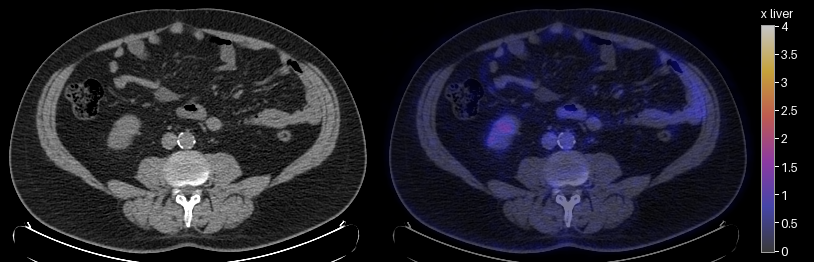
PET/CT with FDG, transverse slice; CT on the left, PET fused with CT on the right.
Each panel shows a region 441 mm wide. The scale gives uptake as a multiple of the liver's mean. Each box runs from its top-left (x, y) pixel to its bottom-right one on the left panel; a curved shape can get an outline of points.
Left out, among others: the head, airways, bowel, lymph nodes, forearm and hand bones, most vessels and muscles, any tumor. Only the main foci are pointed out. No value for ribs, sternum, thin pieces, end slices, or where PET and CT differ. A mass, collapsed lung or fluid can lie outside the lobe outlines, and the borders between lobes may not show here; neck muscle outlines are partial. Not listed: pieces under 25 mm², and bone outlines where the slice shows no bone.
Abdomen.
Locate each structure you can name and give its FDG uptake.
Right kidney (107, 114) to (141, 149): mean uptake 1.0 times the liver's. The aorta is at (177, 132) to (194, 147), mean uptake 0.7 times the liver's. Inferior vena cava at (162, 133) to (176, 149). Left deep back muscles (194, 194) to (249, 231): mean uptake 0.2 times the liver's. The right deep back muscles are at (126, 200) to (182, 231), mean uptake 0.2 times the liver's. Left psoas, (210, 153) to (237, 185), mean uptake 0.3 times the liver's. Right psoas (138, 157) to (164, 189): mean uptake 0.2 times the liver's. The vertebrae (parts of two levels) are at (181, 173) to (206, 184) and (172, 189) to (177, 194) and (176, 195) to (199, 225).